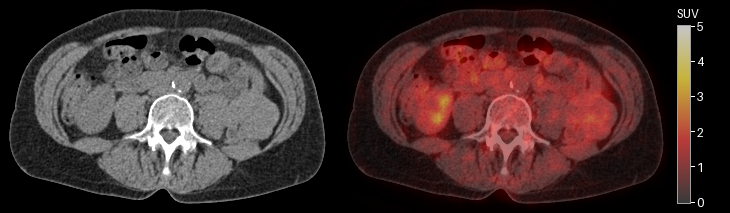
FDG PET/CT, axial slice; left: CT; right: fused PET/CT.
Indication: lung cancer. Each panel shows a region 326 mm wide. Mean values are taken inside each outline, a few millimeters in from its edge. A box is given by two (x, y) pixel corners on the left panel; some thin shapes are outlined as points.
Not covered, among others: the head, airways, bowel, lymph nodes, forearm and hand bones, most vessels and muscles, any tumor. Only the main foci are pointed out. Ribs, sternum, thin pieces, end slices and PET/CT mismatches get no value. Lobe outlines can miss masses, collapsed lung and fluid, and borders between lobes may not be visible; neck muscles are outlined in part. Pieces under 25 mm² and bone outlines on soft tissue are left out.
Abdomen.
The right kidney is at (78, 91)-(114, 132), mean SUV 2.1. The aorta is at (173, 79)-(189, 92). IVC at (159, 86)-(169, 92). Left paraspinal muscles, (173, 149)-(227, 190), mean SUV 0.8. Right paraspinal muscles (101, 145)-(161, 189): mean SUV 0.8. Left psoas muscle, (199, 94)-(223, 136), mean SUV 1.0. Right psoas muscle, (115, 93)-(146, 130), mean SUV 1.0. The vertebra is at outline (168, 94) (175, 94) (189, 103) (194, 132) (211, 144) (196, 142) (194, 148) (178, 144) (167, 161) (160, 142) (150, 145) (147, 139) (139, 141) (130, 136) (144, 130) (153, 102), mean SUV 1.4.